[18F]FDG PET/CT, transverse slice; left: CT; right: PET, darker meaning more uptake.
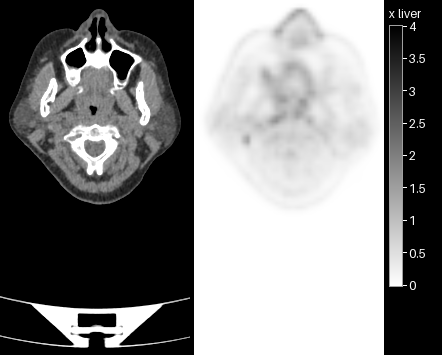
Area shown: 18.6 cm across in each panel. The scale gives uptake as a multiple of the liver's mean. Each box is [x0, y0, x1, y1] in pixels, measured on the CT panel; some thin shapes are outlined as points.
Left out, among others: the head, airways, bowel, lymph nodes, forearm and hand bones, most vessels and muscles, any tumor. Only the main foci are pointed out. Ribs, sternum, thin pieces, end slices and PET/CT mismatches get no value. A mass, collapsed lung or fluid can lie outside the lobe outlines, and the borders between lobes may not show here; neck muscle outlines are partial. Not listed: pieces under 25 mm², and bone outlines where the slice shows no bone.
Level of the upper cervical spine.
| Structure | Location | Uptake |
|---|---|---|
| cervical vertebra | [65, 125, 118, 173] | mean uptake 0.7 times the liver's |
Focal uptake at the level of the upper neck, right of the midline, next to the spine, at [77, 115, 89, 122]: peak uptake 1.7 times the liver's mean. There is a focus of increased uptake at the level of the upper neck, left of the midline, in front of the spine (peak uptake 1.6 times the liver's mean), at [105, 99, 111, 107]. There is a focus of increased uptake at the level of the upper neck, near the midline, in front of the spine (peak uptake 1.5 times the liver's mean), at [84, 96, 92, 102]. Focal uptake at the level of the upper neck, near the midline, in front of the spine, at [101, 110, 107, 116]: peak uptake 1.5 times the liver's mean.